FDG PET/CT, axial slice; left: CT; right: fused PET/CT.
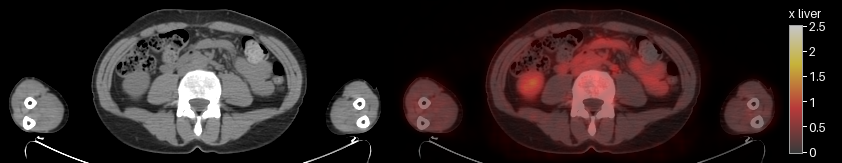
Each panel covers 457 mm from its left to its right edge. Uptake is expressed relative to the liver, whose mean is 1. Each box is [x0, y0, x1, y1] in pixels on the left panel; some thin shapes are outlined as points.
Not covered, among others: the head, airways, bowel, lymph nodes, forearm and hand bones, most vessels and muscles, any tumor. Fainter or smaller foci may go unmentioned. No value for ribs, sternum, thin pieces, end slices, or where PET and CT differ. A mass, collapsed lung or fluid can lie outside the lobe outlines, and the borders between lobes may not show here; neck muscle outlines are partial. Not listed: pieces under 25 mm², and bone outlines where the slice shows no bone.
Abdomen.
Outlined structures:
Right kidney: [123, 72, 149, 98]; mean uptake 1.0 times the liver's
Left deep back muscles: [204, 115, 247, 143]; mean uptake 0.2 times the liver's
Right deep back muscles: [147, 114, 191, 143]; mean uptake 0.2 times the liver's
Left psoas: [221, 74, 249, 105]; mean uptake 0.2 times the liver's
Right psoas: [148, 72, 177, 103]; mean uptake 0.3 times the liver's
Vertebrae (parts of two levels): [175, 70, 220, 117] and [183, 109, 194, 117] and [194, 110, 214, 134]; mean uptake 0.7 times the liver's